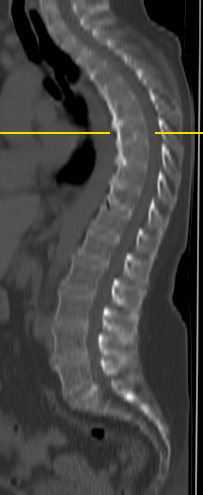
Sagittal CT along the spine; the yellow line, broken over the vertebra, marks the level of the next picture.
The line crosses the T8 vertebral body.
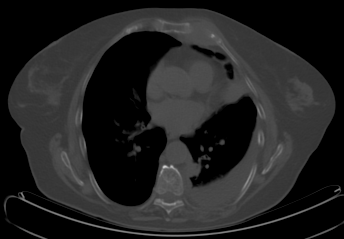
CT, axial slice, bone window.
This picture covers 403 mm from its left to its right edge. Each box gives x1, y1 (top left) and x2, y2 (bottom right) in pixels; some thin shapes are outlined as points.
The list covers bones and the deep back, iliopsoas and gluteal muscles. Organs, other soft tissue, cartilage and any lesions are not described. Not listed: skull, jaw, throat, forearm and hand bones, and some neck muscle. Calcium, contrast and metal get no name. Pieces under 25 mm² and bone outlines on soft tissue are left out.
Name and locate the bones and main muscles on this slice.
T8 at x1=157 y1=166 x2=182 y2=195 and x1=154 y1=199 x2=183 y2=212. The left rib 4 is at x1=218 y1=41 x2=236 y2=63. Left rib 5 at x1=246 y1=79 x2=256 y2=94. Left rib 6 at x1=257 y1=105 x2=264 y2=119. The left rib 7 is at x1=258 y1=131 x2=263 y2=145. Left rib 8: x1=235 y1=164 x2=256 y2=202. The right rib 4 is at x1=116 y1=30 x2=128 y2=39. Right rib 5 at x1=83 y1=71 x2=90 y2=90. The right rib 6 is at x1=75 y1=109 x2=81 y2=125. The right rib 7 is at x1=80 y1=137 x2=85 y2=155. Right rib 8 at x1=89 y1=172 x2=107 y2=202. The sternum is at x1=160 y1=21 x2=188 y2=33. Left scapula at x1=262 y1=145 x2=282 y2=173. Right scapula at x1=61 y1=152 x2=83 y2=184. Left paraspinal muscles at x1=173 y1=209 x2=193 y2=219. The right paraspinal muscles are at x1=148 y1=208 x2=162 y2=217.